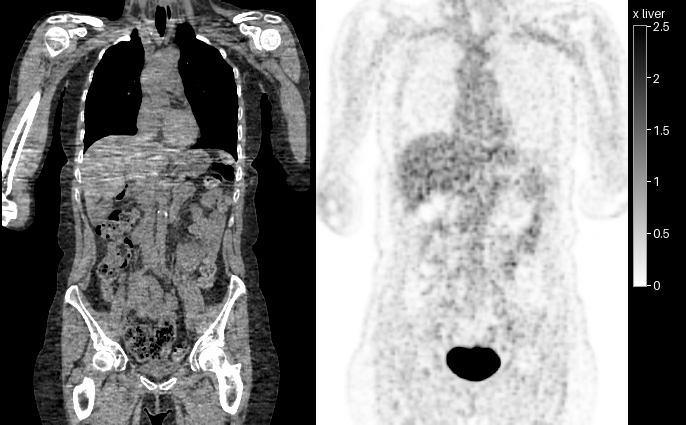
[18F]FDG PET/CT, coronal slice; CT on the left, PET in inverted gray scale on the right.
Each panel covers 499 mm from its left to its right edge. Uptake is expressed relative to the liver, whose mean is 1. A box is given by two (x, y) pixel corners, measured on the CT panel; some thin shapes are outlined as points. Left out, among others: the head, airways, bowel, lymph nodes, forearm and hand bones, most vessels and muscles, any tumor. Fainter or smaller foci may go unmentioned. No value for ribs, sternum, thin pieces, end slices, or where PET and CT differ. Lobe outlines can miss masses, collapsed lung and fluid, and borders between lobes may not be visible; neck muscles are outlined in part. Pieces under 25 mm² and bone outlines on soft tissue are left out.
The plane lies in the middle of the trunk.
Bladder, (140, 362)-(178, 376), peak above the display maximum of 2.5 x liver. Gallbladder (90, 199)-(111, 226): about 0.3 x liver. Liver, (80, 138)-(184, 219), here 1.0 times the whole liver's mean. Lower lobe of the left lung, (193, 98)-(237, 160), about 0.2 x liver. The lower lobe of the right lung is at (83, 106)-(135, 151), about 0.2 x liver. Middle lobe of the right lung, (86, 91)-(140, 125), about 0.2 x liver. The upper lobe of the left lung is at (175, 25)-(235, 125), about 0.2 x liver. Upper lobe of the right lung (87, 31)-(142, 94): about 0.2 x liver. The pancreas is at (133, 182)-(153, 204) and (175, 171)-(184, 185), about 0.8 x liver. Spleen: (219, 152)-(231, 162). Stomach with its contents (175, 149)-(210, 176): about 0.6 x liver. Heart muscle, outline (181, 108) (194, 114) (199, 126) (199, 135) (194, 143) (189, 146) (176, 146) (169, 143) (163, 134) (165, 125) (171, 138) (176, 141) (190, 140) (194, 134) (194, 126) (189, 116) (178, 112), about 0.6 x liver. Left atrium at (164, 110)-(175, 122). The right atrium is at (136, 100)-(160, 135), about 0.8 x liver. Left ventricle (166, 111)-(193, 140) and (165, 110)-(170, 113): about 0.9 x liver. Aorta, (146, 51)-(179, 112) and (156, 196)-(167, 247), about 0.9 x liver. The left iliac artery is at outline (162, 246) (164, 248) (165, 266) (171, 274) (178, 278) (178, 289) (181, 296) (179, 295) (177, 287) (164, 272) (160, 264) (159, 249) and (185, 308)-(189, 316). Right iliac artery at outline (149, 261) (149, 267) (146, 268) (135, 284) (135, 296) (130, 304) (129, 295) (132, 278) (136, 271) and (119, 318)-(123, 327). Left iliac vein: (151, 251)-(164, 276) and (185, 317)-(193, 330). Right external iliac vein: (119, 325)-(123, 335). Right common iliac vein: (143, 255)-(148, 263). IVC at (138, 135)-(153, 144). Pulmonary artery, (159, 69)-(178, 88), about 0.8 x liver. Left gluteus medius, (233, 295)-(248, 354), about 0.3 x liver. The right gluteus medius is at (61, 309)-(75, 360), about 0.3 x liver. The left gluteus minimus is at (225, 311)-(237, 355), about 0.3 x liver. Right gluteus minimus (74, 309)-(87, 351): about 0.3 x liver. Left iliopsoas muscle (179, 274)-(227, 335): about 0.4 x liver. The right iliopsoas muscle is at (84, 287)-(123, 340), about 0.3 x liver. Left iliac bone and acetabulum, outline (232, 276) (236, 276) (242, 281) (243, 292) (235, 297) (225, 318) (222, 331) (223, 343) (219, 348) (207, 348) (199, 361) (198, 358) (196, 359) (198, 368) (193, 370) (190, 367) (192, 349) (196, 341) (214, 319) (218, 317) (224, 307) (229, 295) (230, 277), about 0.4 x liver. The left pubis is at (159, 378)-(175, 390), about 0.4 x liver. Right iliac bone and acetabulum outline (72, 284) (76, 284) (82, 304) (104, 335) (108, 339) (115, 341) (126, 356) (125, 368) (121, 370) (115, 368) (106, 354) (94, 348) (94, 341) (82, 314) (74, 305) (65, 301) (65, 292): about 0.3 x liver. Right pubis (141, 377)-(156, 390): about 0.4 x liver. Left clavicle (233, 12)-(259, 22): about 0.4 x liver. Right clavicle (64, 15)-(101, 27): about 0.3 x liver. Left femur, (199, 347)-(242, 414), about 0.2 x liver. Right femur (73, 377)-(93, 420) and (92, 350)-(112, 371): about 0.3 x liver. The left humerus is at (260, 26)-(279, 49), about 0.2 x liver. Right humerus, outline (36, 92) (39, 94) (36, 109) (15, 164) (10, 190) (6, 195) (9, 201) (14, 202) (15, 207) (12, 210) (2, 210) (2, 161) (24, 111) and (45, 25)-(68, 56), about 0.3 x liver. Left scapula, (239, 22)-(262, 49) and (264, 15)-(279, 25), about 0.3 x liver. Right scapula, (68, 25)-(86, 40) and (48, 15)-(64, 25), about 0.2 x liver. The right ribs are at (113, 35)-(128, 43) and (98, 50)-(104, 59) and (89, 70)-(93, 81) and (82, 89)-(86, 100) and (80, 111)-(83, 119) and (80, 129)-(83, 140) and (77, 151)-(81, 160) and (75, 167)-(79, 181) and (75, 189)-(79, 200). Left ribs at (197, 35)-(210, 43) and (219, 50)-(225, 58) and (233, 67)-(237, 77) and (236, 85)-(240, 96) and (238, 107)-(241, 118) and (237, 126)-(241, 138) and (237, 145)-(240, 157) and (236, 167)-(241, 179) and (233, 191)-(238, 200) and (230, 217)-(232, 222).
On PET there is increased uptake at (130, 346)-(183, 380), in or next to the bladder (peak above the display maximum of 2.5 x liver). The bladder's uptake reaches beyond its CT outline.